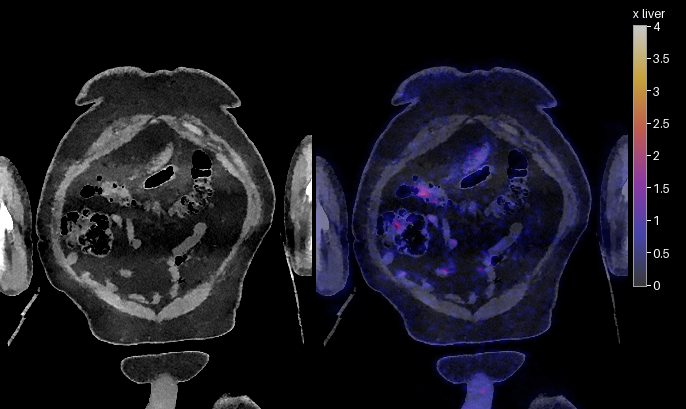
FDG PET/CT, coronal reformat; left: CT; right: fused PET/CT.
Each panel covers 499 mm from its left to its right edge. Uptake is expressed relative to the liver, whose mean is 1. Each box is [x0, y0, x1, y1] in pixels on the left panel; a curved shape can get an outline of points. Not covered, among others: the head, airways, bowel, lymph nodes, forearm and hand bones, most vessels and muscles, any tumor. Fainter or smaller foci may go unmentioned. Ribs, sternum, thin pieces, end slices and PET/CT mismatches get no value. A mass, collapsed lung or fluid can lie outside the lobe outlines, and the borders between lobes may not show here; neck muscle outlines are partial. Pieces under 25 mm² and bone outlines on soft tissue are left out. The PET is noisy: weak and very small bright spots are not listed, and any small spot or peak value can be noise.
The plane lies in the front part of the trunk.
Outlined structures:
- Liver: outline 171,146 172,149 167,160 165,162 160,163 155,169 151,169 152,166 157,166 161,162 161,154
- Stomach: [142, 164, 176, 188]; mean uptake 0.4 times the liver's